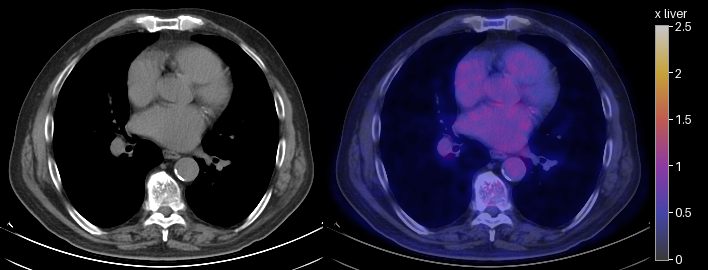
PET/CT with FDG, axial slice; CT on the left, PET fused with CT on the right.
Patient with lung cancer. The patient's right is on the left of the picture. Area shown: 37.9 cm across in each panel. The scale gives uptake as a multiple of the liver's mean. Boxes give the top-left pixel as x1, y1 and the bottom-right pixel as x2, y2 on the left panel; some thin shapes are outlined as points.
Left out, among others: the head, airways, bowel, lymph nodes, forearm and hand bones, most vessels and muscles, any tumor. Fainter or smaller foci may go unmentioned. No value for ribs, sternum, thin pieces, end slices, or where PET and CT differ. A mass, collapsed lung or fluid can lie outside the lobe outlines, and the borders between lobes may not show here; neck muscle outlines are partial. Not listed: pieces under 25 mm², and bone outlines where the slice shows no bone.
Chest.
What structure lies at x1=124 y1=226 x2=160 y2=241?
Right deep back muscles, mean uptake 0.3 times the liver's.
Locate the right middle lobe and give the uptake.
At x1=54 y1=33 x2=157 y2=160; mean uptake 0.2 times the liver's.
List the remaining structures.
Left lower lobe: x1=186 y1=148 x2=275 y2=226; mean uptake 0.2 times the liver's
Left upper lobe: x1=195 y1=36 x2=277 y2=156; mean uptake 0.2 times the liver's
Left ribs: x1=243 y1=46 x2=264 y2=68 and x1=274 y1=95 x2=283 y2=118 and x1=276 y1=140 x2=285 y2=166 and outline 267,192 270,192 269,198 259,214 248,225 236,230 247,221
Right ventricle: x1=155 y1=46 x2=221 y2=83; mean uptake 0.7 times the liver's
Right atrium: x1=126 y1=57 x2=158 y2=105; mean uptake 0.8 times the liver's
Sternum: x1=151 y1=18 x2=181 y2=30
Myocardium: x1=194 y1=73 x2=230 y2=112
Right ribs: x1=53 y1=62 x2=73 y2=93 and x1=45 y1=116 x2=52 y2=141 and x1=49 y1=161 x2=60 y2=189 and outline 72,210 104,233 92,233 85,229 70,214 69,211
Left atrium: x1=139 y1=107 x2=203 y2=147; mean uptake 0.8 times the liver's
Right lower lobe: x1=57 y1=141 x2=162 y2=227; mean uptake 0.2 times the liver's
Left deep back muscles: x1=170 y1=227 x2=206 y2=243; mean uptake 0.3 times the liver's
Vertebrae (parts of two levels): x1=149 y1=176 x2=181 y2=210 and x1=145 y1=214 x2=184 y2=227 and x1=162 y1=229 x2=166 y2=239; mean uptake 0.6 times the liver's
Aorta: x1=157 y1=78 x2=186 y2=101 and x1=175 y1=157 x2=199 y2=181; mean uptake 0.8 times the liver's